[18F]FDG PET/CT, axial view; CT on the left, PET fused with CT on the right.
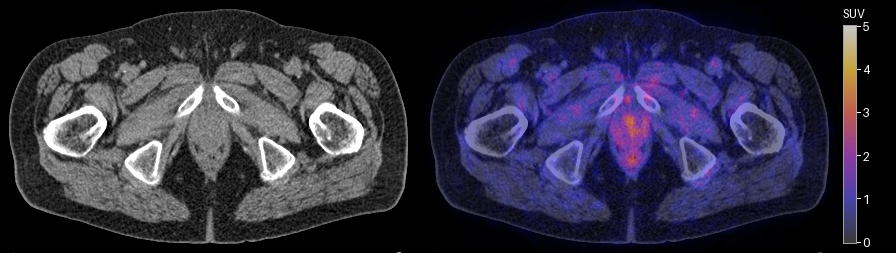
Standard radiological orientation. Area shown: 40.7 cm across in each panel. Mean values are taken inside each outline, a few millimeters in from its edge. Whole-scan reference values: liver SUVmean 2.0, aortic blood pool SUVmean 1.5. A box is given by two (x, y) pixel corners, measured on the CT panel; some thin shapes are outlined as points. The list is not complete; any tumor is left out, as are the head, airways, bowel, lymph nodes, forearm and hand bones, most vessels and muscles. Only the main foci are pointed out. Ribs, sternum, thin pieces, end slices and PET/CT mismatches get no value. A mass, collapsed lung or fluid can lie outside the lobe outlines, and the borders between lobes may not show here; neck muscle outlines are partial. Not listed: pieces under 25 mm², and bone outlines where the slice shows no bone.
Pelvic level.
Left gluteus maximus (239, 154)-(376, 221): SUVmean 0.5. The right gluteus maximus is at (46, 158)-(185, 220), SUVmean 0.5. Left iliopsoas, (309, 82)-(331, 104), SUVmean 1.0. The right iliopsoas is at (86, 84)-(111, 107), SUVmean 1.0. The left ischium is at (259, 136)-(295, 180), SUVmean 0.6. Left pubic bone, (212, 84)-(241, 117), SUVmean 1.5. Right ischium, (125, 141)-(162, 184), SUVmean 0.7. The right pubic bone is at (175, 85)-(202, 120), SUVmean 1.3. The left femur is at (309, 103)-(364, 155), SUVmean 0.5. Right femur (44, 106)-(106, 156): SUVmean 0.4.